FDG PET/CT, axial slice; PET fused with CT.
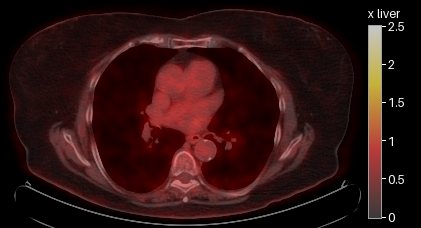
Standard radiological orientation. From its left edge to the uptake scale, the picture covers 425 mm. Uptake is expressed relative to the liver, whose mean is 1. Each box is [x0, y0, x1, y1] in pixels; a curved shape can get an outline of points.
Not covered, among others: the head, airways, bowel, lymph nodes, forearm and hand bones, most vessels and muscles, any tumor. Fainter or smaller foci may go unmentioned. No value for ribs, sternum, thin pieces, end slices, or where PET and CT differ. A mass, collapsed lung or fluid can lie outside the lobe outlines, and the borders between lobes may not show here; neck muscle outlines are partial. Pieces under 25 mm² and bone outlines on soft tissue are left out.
Thoracic level.
On this slice:
Lower lobe of the left lung: [203, 123, 276, 188]; about 0.3 x liver
Lower lobe of the right lung: [95, 129, 184, 192]; about 0.3 x liver
Middle lobe of the right lung: [92, 82, 152, 133]; about 0.3 x liver
Upper lobe of the left lung: [191, 49, 278, 131]; about 0.2 x liver
Upper lobe of the right lung: [95, 45, 176, 97]; about 0.2 x liver
Left atrium: [179, 113, 194, 127]
Aorta: [158, 66, 186, 94] and [195, 139, 216, 161]; about 0.7 x liver
Pulmonary trunk: [186, 64, 213, 95]; about 0.7 x liver
Left paraspinal muscles: [190, 188, 213, 199]
Right paraspinal muscles: [157, 189, 181, 201]
Left scapula: [280, 136, 300, 159]
Right scapula: [64, 133, 89, 165]
Sternum: [171, 38, 205, 48]
Vertebra: [172, 152, 196, 175] and [171, 181, 198, 192]; about 0.6 x liver
Right ribs: [111, 44, 130, 59] and [90, 77, 98, 89] and [86, 105, 92, 124] and [92, 143, 110, 183]
Left ribs: [247, 56, 261, 70] and [272, 81, 280, 90] and [279, 96, 284, 111] and [274, 125, 280, 145] and [222, 183, 255, 195]